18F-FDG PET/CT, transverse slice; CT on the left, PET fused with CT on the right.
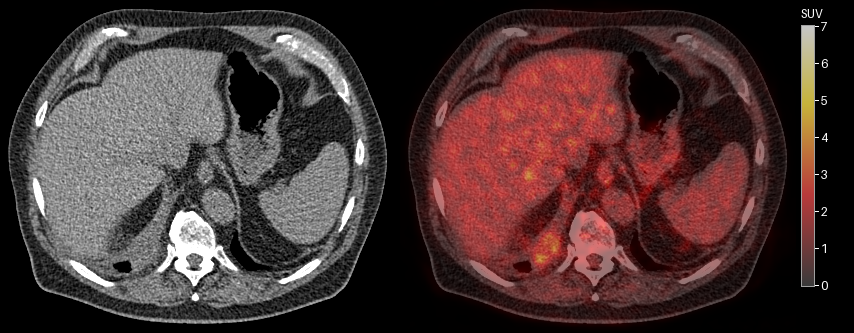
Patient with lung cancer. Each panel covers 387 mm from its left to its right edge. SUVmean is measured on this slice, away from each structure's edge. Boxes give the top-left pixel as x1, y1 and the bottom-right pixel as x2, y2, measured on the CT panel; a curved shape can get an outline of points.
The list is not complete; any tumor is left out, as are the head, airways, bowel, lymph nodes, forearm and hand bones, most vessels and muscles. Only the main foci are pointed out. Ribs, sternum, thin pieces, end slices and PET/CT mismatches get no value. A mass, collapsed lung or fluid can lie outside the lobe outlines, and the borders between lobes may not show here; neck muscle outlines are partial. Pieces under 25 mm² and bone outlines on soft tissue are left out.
Lower chest and upper abdomen.
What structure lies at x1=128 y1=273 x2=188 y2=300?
Right deep back muscles, SUVmean about 1.1.
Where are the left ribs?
At x1=335 y1=83 x2=351 y2=101 and x1=356 y1=140 x2=362 y2=163 and x1=341 y1=197 x2=353 y2=228 and x1=214 y1=247 x2=237 y2=270 and x1=281 y1=258 x2=321 y2=282.
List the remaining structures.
Vertebrae (parts of two levels): x1=171 y1=212 x2=215 y2=266 and x1=176 y1=266 x2=210 y2=285; SUVmean about 1.7
Right ribs: x1=36 y1=101 x2=47 y2=125 and x1=33 y1=178 x2=43 y2=210 and x1=155 y1=245 x2=175 y2=272 and x1=70 y1=259 x2=110 y2=285
Right lower lobe: x1=119 y1=263 x2=128 y2=271
Aorta: x1=202 y1=187 x2=233 y2=223; SUVmean about 1.6, below the liver
Inferior vena cava: x1=157 y1=141 x2=188 y2=168; SUVmean about 1.8, similar to the liver
Left lower lobe: outline 234,236 238,241 239,248 251,262 264,268 248,269 240,262 231,249
Spleen: x1=259 y1=142 x2=348 y2=243; SUVmean about 1.6, below the liver
Liver: x1=37 y1=47 x2=224 y2=255; SUVmean about 2.0
Left deep back muscles: x1=200 y1=273 x2=261 y2=303; SUVmean about 0.8
Stomach: x1=223 y1=47 x2=282 y2=185; SUVmean about 0.8, below the liver